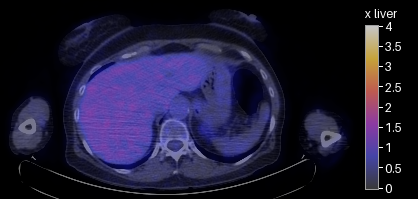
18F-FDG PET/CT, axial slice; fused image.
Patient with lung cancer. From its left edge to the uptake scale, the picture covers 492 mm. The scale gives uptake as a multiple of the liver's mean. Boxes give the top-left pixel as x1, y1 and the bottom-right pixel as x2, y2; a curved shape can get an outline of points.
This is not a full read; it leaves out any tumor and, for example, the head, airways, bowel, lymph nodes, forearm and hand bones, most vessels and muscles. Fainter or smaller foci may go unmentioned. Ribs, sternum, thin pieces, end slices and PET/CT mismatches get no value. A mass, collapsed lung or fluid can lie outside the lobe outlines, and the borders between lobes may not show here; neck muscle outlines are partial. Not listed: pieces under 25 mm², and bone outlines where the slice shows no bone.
Level of the lung bases and upper abdomen.
Liver, x1=80 y1=53 x2=211 y2=159, here 1.0 times the whole liver's mean. Left lower lobe at outline 196,145 210,154 221,157 238,158 249,154 238,160 222,161 206,156. Right lower lobe at x1=112 y1=154 x2=150 y2=168. Right middle lobe: x1=93 y1=65 x2=108 y2=75. Spleen, outline 264,103 269,108 267,120 261,135 250,148 241,153 229,154 213,145 213,137 230,139 249,129 257,121 260,106, mean uptake 0.5 times the liver's. Stomach x1=192 y1=64 x2=230 y2=128: mean uptake 0.5 times the liver's. Aorta, x1=169 y1=99 x2=188 y2=119, mean uptake 0.8 times the liver's. The inferior vena cava is at x1=154 y1=103 x2=161 y2=111. The left deep back muscles are at x1=181 y1=158 x2=225 y2=177, mean uptake 0.3 times the liver's. Right deep back muscles x1=134 y1=160 x2=172 y2=179: mean uptake 0.3 times the liver's. The left humerus is at x1=321 y1=131 x2=339 y2=146, mean uptake 0.1 times the liver's. The right humerus is at x1=19 y1=118 x2=35 y2=133, mean uptake 0.2 times the liver's. Vertebra, x1=159 y1=119 x2=192 y2=160, mean uptake 0.6 times the liver's. The right ribs are at x1=90 y1=66 x2=99 y2=73 and x1=79 y1=85 x2=84 y2=94 and x1=74 y1=109 x2=78 y2=121 and x1=83 y1=140 x2=91 y2=154 and x1=151 y1=143 x2=159 y2=157 and x1=115 y1=169 x2=129 y2=173. Left ribs: x1=244 y1=53 x2=249 y2=57 and x1=260 y1=70 x2=266 y2=79 and x1=269 y1=88 x2=273 y2=96 and x1=270 y1=117 x2=274 y2=130 and x1=189 y1=141 x2=205 y2=157 and x1=234 y1=155 x2=251 y2=165.